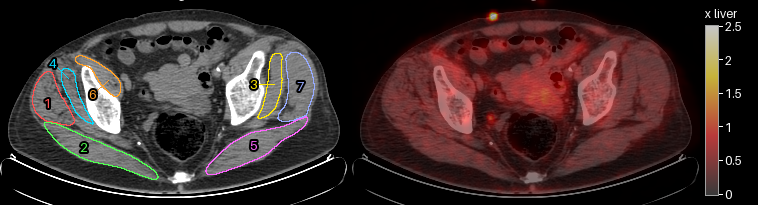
[18F]FDG PET/CT, axial slice; left: CT; right: fused PET/CT.
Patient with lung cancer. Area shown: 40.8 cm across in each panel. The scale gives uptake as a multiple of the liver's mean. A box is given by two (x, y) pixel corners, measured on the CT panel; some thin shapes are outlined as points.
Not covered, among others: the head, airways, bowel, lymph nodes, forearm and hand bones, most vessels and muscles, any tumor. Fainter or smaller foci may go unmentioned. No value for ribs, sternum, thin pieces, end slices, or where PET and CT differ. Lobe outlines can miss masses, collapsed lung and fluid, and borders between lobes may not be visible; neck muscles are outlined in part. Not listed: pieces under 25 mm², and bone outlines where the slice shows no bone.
The slice passes through the pelvis.
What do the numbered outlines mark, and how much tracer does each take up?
1: right gluteus medius, mean uptake 0.4 times the liver's
2: right gluteus maximus, mean uptake 0.4 times the liver's
3: left gluteus minimus, mean uptake 0.4 times the liver's
4: right gluteus minimus, mean uptake 0.4 times the liver's
5: left gluteus maximus, mean uptake 0.3 times the liver's
6: right iliopsoas, mean uptake 0.7 times the liver's
7: left gluteus medius, mean uptake 0.4 times the liver's
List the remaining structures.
Left external iliac artery: (216, 63)-(223, 71)
Right external iliac artery: (121, 75)-(127, 80)
Left external iliac vein: (213, 70)-(220, 77)
Right external iliac vein: (125, 80)-(130, 90)
Left iliopsoas: outline (261, 38) (267, 39) (268, 46) (254, 51) (237, 75) (230, 79) (224, 78) (223, 70) (228, 63) (247, 45); mean uptake 0.4 times the liver's
Left ilium and acetabulum: (226, 51)-(264, 124); mean uptake 0.6 times the liver's
Right hip bone: (81, 67)-(119, 133); mean uptake 0.5 times the liver's
Coccyx or lowest sacrum: (172, 173)-(189, 182)
There is also increased uptake at (138, 13)-(143, 19) (peak above 2.5 times the liver's mean, the top of the scale), outside the named organs.